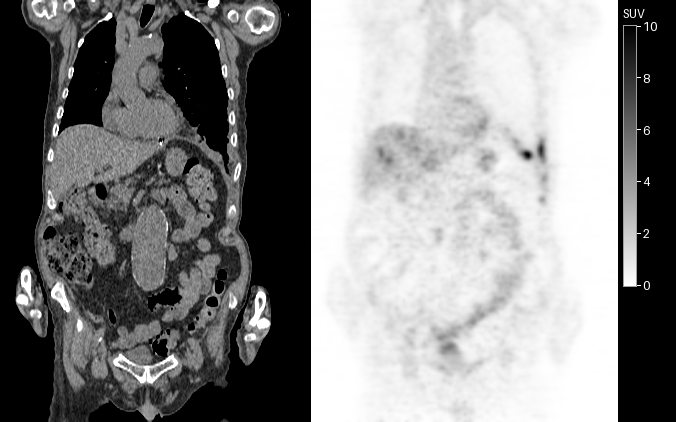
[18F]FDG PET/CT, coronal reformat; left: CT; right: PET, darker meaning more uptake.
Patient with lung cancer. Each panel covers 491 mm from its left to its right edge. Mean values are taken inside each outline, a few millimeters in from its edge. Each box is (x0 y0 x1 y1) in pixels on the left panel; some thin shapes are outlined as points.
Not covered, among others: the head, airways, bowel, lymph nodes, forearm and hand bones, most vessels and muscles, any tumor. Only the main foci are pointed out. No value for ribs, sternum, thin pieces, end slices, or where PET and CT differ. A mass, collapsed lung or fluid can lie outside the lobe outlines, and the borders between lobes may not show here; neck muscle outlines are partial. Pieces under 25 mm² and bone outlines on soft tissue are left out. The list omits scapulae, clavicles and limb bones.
The plane lies in the middle of the trunk.
[{"structure": "gallbladder", "location": "(59 189 71 200)"}, {"structure": "liver", "location": "(49 124 160 200)", "uptake": "mean SUV 2.5 outside the foci"}, {"structure": "lower lobe of the left lung", "location": "(197 118 227 147)", "uptake": "mean SUV 0.8"}, {"structure": "lower lobe of the right lung", "location": "(59 116 101 130)"}, {"structure": "middle lobe of the right lung", "location": "(62 90 106 121)", "uptake": "mean SUV 0.5"}, {"structure": "upper lobe of the left lung", "location": "(161 13 227 125)", "uptake": "mean SUV 0.5"}, {"structure": "upper lobe of the right lung", "location": "(68 19 116 93)", "uptake": "mean SUV 0.6"}, {"structure": "pancreas", "location": "(110 178 132 207) and (155 176 168 185)", "uptake": "mean SUV 1.7"}, {"structure": "stomach with its contents", "location": "(165 146 187 175)", "uptake": "mean SUV 2.8"}, {"structure": "heart muscle", "location": "outline 153,98 165,99 172,105 177,114 177,127 168,136 159,136 158,138 146,136 141,132 135,121 133,113 139,116 144,127 150,131 164,131 170,127 170,114 161,104 147,100", "uptake": "mean SUV 2.6"}, {"structure": "right atrium", "location": "(99 86 128 130)", "uptake": "mean SUV 1.3"}, {"structure": "left ventricle", "location": "(134 99 170 130)", "uptake": "mean SUV 2.1"}, {"structure": "right ventricle", "location": "(121 111 140 136)", "uptake": "mean SUV 1.8"}, {"structure": "aorta", "location": "(132 204 167 288) and (112 38 163 106)", "uptake": "mean SUV 1.3"}, {"structure": "left iliac or femoral artery", "location": "(188 338 202 368)", "uptake": "mean SUV 1.3"}, {"structure": "right iliac or femoral artery", "location": "(91 360 99 376) and (96 328 103 342)"}, {"structure": "left iliac or femoral vein", "location": "(186 347 193 368)"}, {"structure": "right iliac or femoral vein", "location": "(98 339 105 374)"}, {"structure": "portal or splenic vein", "location": "(121 188 132 196) and (145 178 153 185) and (96 167 102 172)"}, {"structure": "pulmonary artery", "location": "(138 64 156 85)", "uptake": "mean SUV 1.8"}, {"structure": "left iliopsoas muscle", "location": "(206 317 224 355)"}, {"structure": "right iliopsoas muscle", "location": "(68 311 95 368)", "uptake": "mean SUV 0.9"}, {"structure": "left pelvic bone", "location": "(146 354 177 383) and (229 296 236 308)", "uptake": "mean SUV 1.8"}, {"structure": "right pelvic bone", "location": "(112 354 145 383) and (51 281 69 310) and (76 321 81 331)", "uptake": "mean SUV 1.7"}, {"structure": "right ribs", "location": "(98 13 111 23) and (78 39 83 46) and (68 68 72 78) and (63 88 67 97) and (57 107 62 117) and (53 124 57 134) and (48 148 51 160) and (48 191 53 207)"}, {"structure": "left ribs", "location": "(185 11 200 22) and (215 39 219 48) and (222 66 226 76) and (227 88 232 98) and (229 113 234 123) and (231 133 236 145) and (235 163 239 179) and (229 204 235 211)"}]
A focus of increased uptake lies in the lower chest or upper abdomen, left of the midline, at (209 150 221 158); peak above the display maximum of SUV 10. There is a focus of increased uptake in the chest, left of the midline, next to a left rib and the lower lobe of the left lung (SUV up to 8.3 here), at (225 139 233 160). Focal uptake in the liver, at (67 148 81 164): SUV up to 5.5 here. A focus of increased uptake lies in the liver, at (87 131 92 138); SUV up to 4.5 here. A focus of increased uptake lies in the liver, at (112 163 114 166); SUV up to 4.3 here.
There is also increased uptake at (131 343 143 352) and (160 321 163 323) (highest among them: SUV up to 5.3 here).